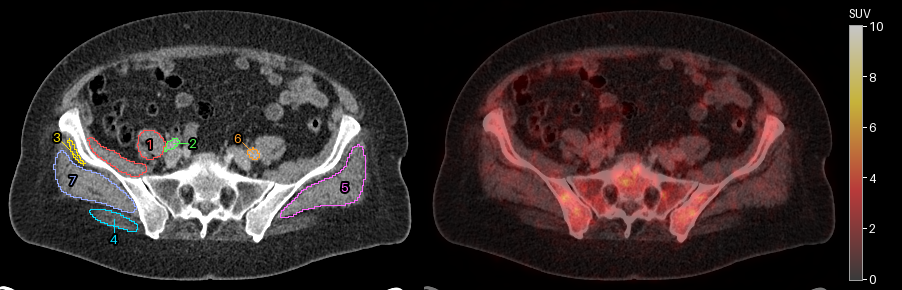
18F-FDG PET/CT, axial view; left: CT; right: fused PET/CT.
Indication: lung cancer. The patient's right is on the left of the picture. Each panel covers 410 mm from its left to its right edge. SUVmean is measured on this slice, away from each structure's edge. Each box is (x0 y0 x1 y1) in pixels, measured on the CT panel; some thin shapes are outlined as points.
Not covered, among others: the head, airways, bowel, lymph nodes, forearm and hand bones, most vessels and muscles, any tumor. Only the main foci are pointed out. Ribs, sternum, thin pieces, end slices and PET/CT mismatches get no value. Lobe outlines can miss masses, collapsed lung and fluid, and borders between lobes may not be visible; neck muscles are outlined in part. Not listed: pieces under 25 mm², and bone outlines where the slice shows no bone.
Pelvis.
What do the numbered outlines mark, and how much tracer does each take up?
1: right psoas and iliacus, SUVmean 1.3
2: right iliac artery
3: right gluteus minimus
4: right gluteus maximus, SUVmean 0.7
5: left gluteus medius, SUVmean 1.0
6: left iliac artery
7: right gluteus medius, SUVmean 1.1
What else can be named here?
Left iliac vein: (229 146 253 169); SUVmean 1.6
Right iliac vein: (164 149 179 165)
Left deep back muscles: (210 224 242 242); SUVmean 0.7
Right deep back muscles: (170 221 197 240); SUVmean 0.6
Left gluteus maximus: (275 215 316 232); SUVmean 0.6
Left iliacus: outline 332,127 337,129 336,143 325,162 291,179 275,179 274,170 287,161 317,152 331,134; SUVmean 1.0
Left psoas: (255 137 285 162); SUVmean 1.1
Left ilium: outline 344,116 353,117 359,130 344,146 341,158 330,170 313,176 297,188 273,215 260,241 254,241 245,230 248,212 264,201 274,183 289,185 320,166 333,153; SUVmean 3.1
Right ilium: outline 72,108 77,108 81,130 95,155 125,177 141,179 155,201 166,209 167,218 155,239 145,234 138,208 122,183 111,171 82,158 73,137 59,128 62,114; SUVmean 3.1
Sacrum: (142 156 272 234); SUVmean 2.8